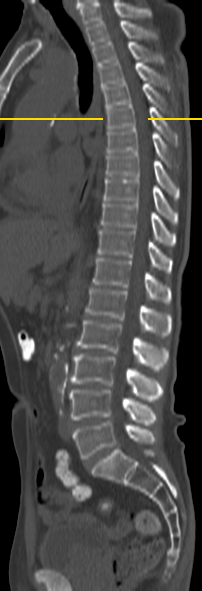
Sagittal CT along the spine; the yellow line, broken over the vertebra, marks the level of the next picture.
Level: T6.
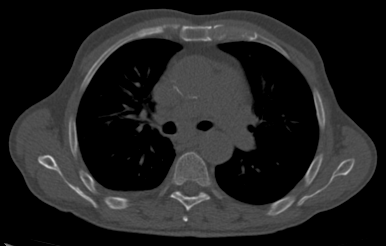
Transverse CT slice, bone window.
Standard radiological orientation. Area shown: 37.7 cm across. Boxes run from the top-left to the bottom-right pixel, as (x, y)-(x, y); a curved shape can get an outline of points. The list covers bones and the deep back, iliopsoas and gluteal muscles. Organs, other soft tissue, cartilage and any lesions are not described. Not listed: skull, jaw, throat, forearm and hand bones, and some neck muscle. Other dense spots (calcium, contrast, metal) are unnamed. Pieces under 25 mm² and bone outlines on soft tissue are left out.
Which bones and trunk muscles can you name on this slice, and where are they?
T6 vertebra: (173, 151)-(209, 186) and (170, 192)-(209, 209). The left 3rd rib is at (250, 33)-(289, 58). The left 4th rib is at (315, 91)-(324, 129). The left 5th rib is at (305, 155)-(321, 186). Left 6th rib at (267, 198)-(292, 215). Left 7th rib: (209, 182)-(221, 197). The right 3rd rib is at outline (139, 31) (142, 35) (140, 37) (125, 41) (98, 65) (82, 90) (81, 85) (85, 76) (105, 51). Right 4th rib: (68, 121)-(77, 157). Right 5th rib: (81, 172)-(97, 192). Right 6th rib: (105, 198)-(127, 207). Right 7th rib at (159, 182)-(170, 194). The sternum is at (180, 25)-(213, 40). The left scapula is at outline (350, 158) (353, 158) (354, 162) (348, 173) (334, 177) (323, 189) (298, 203) (302, 196) (323, 187) (338, 165). Right scapula at outline (43, 155) (50, 155) (64, 178) (91, 198) (95, 205) (70, 187) (55, 170) (42, 165) (38, 158). Left deep back muscles: (191, 204)-(230, 223). The right deep back muscles are at (147, 201)-(181, 221).